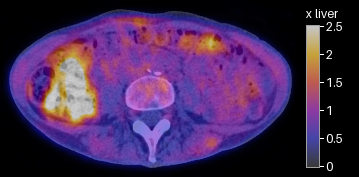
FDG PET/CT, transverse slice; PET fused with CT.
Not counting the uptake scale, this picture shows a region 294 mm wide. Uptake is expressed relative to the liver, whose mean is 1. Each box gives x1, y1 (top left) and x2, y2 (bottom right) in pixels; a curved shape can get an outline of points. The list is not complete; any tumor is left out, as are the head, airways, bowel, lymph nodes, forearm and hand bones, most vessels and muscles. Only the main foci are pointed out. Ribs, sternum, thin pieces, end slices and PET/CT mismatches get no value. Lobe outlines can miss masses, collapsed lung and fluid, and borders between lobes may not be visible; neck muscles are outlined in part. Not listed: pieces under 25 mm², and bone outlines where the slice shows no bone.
Abdomen.
Outlined structures:
Aorta: x1=150 y1=60 x2=161 y2=69
Left paraspinal muscles: x1=161 y1=127 x2=217 y2=163; about 0.8 x liver
Right paraspinal muscles: x1=84 y1=130 x2=144 y2=162; about 0.7 x liver
Left psoas muscle: x1=179 y1=80 x2=201 y2=111; about 0.7 x liver
Right psoas muscle: x1=99 y1=80 x2=121 y2=114; about 0.6 x liver
Vertebra: x1=125 y1=75 x2=174 y2=109 and outline 162,120 166,120 169,126 155,143 155,157 150,160 147,141 141,134 136,133 133,124 140,121 152,132; about 1.0 x liver
There is also increased uptake at x1=208 y1=39 x2=213 y2=47 (up to 2.3 x liver), outside the named organs. Uptake is also increased at x1=45 y1=54 x2=94 y2=121 (peak above the display maximum of 2.5 x liver).